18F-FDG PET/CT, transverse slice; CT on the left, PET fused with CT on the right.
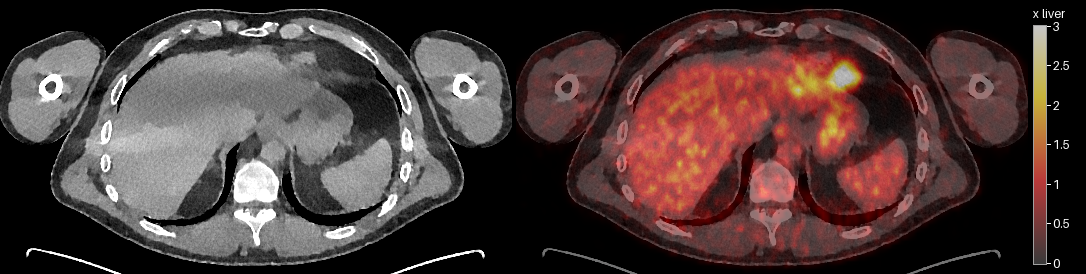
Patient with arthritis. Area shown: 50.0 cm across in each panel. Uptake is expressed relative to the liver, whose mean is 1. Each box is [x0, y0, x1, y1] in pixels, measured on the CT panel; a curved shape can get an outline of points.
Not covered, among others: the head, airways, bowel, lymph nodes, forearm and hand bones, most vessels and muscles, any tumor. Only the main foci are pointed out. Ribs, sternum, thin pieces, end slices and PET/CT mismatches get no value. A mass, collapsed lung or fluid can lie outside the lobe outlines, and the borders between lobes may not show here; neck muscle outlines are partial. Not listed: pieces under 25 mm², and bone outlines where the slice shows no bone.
Lower chest and upper abdomen.
| Structure | Location | Uptake |
|---|---|---|
| right adrenal gland | [209, 159, 214, 168] | - |
| liver | [110, 49, 315, 218] | here 1.1 times the whole liver's mean |
| left lower lobe | outline 284,176 289,176 292,194 298,204 315,215 349,215 375,207 350,223 315,223 302,217 288,201 282,184 | - |
| right lower lobe | outline 235,147 235,164 229,191 214,214 194,223 161,223 198,218 218,203 226,186 227,156 | - |
| right middle lobe | [129, 60, 152, 82] | - |
| left upper lobe | [378, 70, 387, 83] | - |
| spleen | [322, 139, 392, 207] | mean uptake 0.9 times the liver's |
| stomach | [285, 86, 354, 163] | mean uptake 1.0 times the liver's; within 1 cm of its outline or inside it: peak above 3 times the liver's mean, the top of the scale |
| right ventricle | [292, 53, 314, 66] | - |
| aorta | [261, 139, 284, 163] | mean uptake 0.7 times the liver's |
| inferior vena cava | [227, 127, 234, 134] | - |
| left deep back muscles | [261, 221, 322, 252] | mean uptake 0.4 times the liver's |
| right deep back muscles | [189, 219, 250, 250] | mean uptake 0.4 times the liver's |
| left humerus | [453, 73, 476, 98] | mean uptake 0.3 times the liver's |
| right humerus | [38, 73, 62, 100] | mean uptake 0.2 times the liver's |
| sternum | [240, 28, 266, 36] | - |
| vertebrae (parts of two levels) | [233, 161, 278, 201] and [264, 208, 272, 212] and outline 235,212 252,218 274,213 271,220 261,225 258,232 260,241 258,246 253,246 252,228 246,221 235,217 | mean uptake 0.7 times the liver's |
| right ribs | [111, 76, 125, 103] and [101, 120, 111, 143] and [101, 154, 110, 170] and [106, 185, 117, 201] and [140, 221, 174, 235] | - |
| left ribs | [354, 39, 377, 63] and [397, 85, 410, 112] and [401, 128, 411, 149] and [400, 162, 410, 181] and [378, 194, 396, 215] and [325, 227, 354, 238] | - |